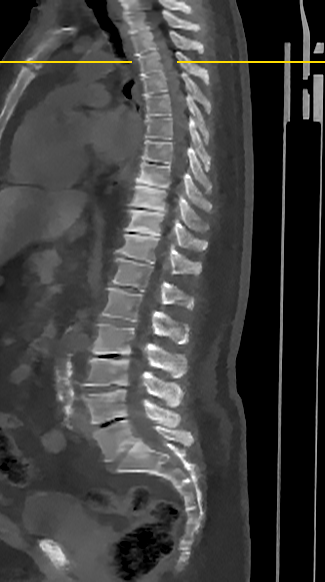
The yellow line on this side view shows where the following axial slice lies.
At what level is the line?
The line runs through the body of T3.
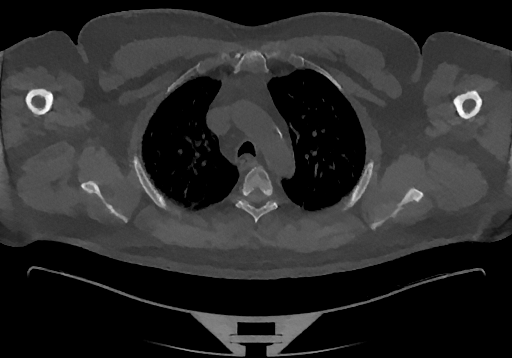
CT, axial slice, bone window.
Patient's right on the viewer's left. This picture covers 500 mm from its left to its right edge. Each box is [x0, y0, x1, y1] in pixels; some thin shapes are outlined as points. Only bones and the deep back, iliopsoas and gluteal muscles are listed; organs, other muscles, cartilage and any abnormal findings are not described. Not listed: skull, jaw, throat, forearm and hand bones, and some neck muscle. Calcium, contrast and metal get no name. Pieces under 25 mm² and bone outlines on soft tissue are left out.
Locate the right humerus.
At [24, 86, 52, 115].
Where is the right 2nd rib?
At [167, 63, 200, 91].
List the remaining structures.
Right deep back muscles: [214, 211, 251, 239]
T3 vertebra: [242, 168, 272, 196] and [236, 202, 277, 222]
Left scapula: outline 410,188 420,189 423,192 423,198 418,202 408,202 397,216 390,217 378,227 371,227 373,223 392,214
Right 3rd rib: outline 134,154 146,179 150,181 151,186 171,211 157,205 144,190 135,169
Sternum: [238, 51, 265, 68]
Right scapula: outline 87,180 94,180 105,201 122,214 126,221 115,216 95,194 89,194 81,188 81,183
Left 3rd rib: outline 371,160 373,160 373,166 364,191 356,202 345,210 345,207 351,202 354,189 357,188 357,184
Left humerus: [454, 89, 483, 119]
Left deep back muscles: [260, 214, 294, 240]
Left 2nd rib: [298, 57, 340, 89]